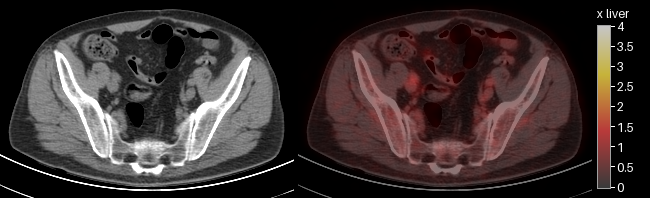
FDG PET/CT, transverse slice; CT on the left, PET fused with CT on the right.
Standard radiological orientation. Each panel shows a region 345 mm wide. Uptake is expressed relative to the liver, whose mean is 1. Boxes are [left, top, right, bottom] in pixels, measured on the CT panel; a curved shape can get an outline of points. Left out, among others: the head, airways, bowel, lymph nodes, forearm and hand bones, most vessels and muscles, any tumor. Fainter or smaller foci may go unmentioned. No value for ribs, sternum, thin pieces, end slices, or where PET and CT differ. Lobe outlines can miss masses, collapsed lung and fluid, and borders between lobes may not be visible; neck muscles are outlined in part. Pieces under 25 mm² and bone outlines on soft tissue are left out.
Pelvic level.
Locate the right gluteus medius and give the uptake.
Outline 40,62 44,66 47,85 53,98 82,126 82,137 71,134 56,123 41,121 33,114 30,90 34,69; mean uptake 0.4 times the liver's.
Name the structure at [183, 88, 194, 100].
Left external iliac vein.
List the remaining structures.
Left gluteus maximus: outline 250,132 257,137 254,145 247,151 206,167 193,167 214,149; mean uptake 0.3 times the liver's
Right deep back muscles: [120, 166, 126, 169]
Left gluteus medius: outline 262,70 269,83 266,118 260,124 215,142 216,133 250,96; mean uptake 0.3 times the liver's
Left iliac artery: [187, 79, 192, 85]
Right ilium: outline 56,50 67,62 78,87 96,101 103,114 109,141 104,156 94,151 79,112 63,89 54,53; mean uptake 0.6 times the liver's
Right gluteus maximus: outline 38,124 58,129 105,161 111,169 93,167 47,147 37,136; mean uptake 0.3 times the liver's
Right gluteus minimus: outline 47,56 54,63 60,85 73,105 74,112 62,104 52,87 46,68
Right iliac vein: [107, 80, 117, 92]
Right external iliac artery: [112, 73, 119, 80]
Left iliopsoas: [191, 52, 244, 102]; mean uptake 0.3 times the liver's
Left ilium: outline 247,57 250,60 236,98 219,120 203,153 195,159 189,159 194,114 202,104 212,102 222,95; mean uptake 0.5 times the liver's
Right iliopsoas: [61, 47, 109, 96]; mean uptake 0.4 times the liver's
Sacrum: [105, 114, 193, 165] and [130, 162, 163, 173]; mean uptake 0.5 times the liver's
Left gluteus minimus: outline 252,63 258,64 261,70 241,104 232,113 227,114